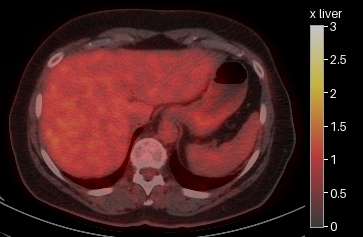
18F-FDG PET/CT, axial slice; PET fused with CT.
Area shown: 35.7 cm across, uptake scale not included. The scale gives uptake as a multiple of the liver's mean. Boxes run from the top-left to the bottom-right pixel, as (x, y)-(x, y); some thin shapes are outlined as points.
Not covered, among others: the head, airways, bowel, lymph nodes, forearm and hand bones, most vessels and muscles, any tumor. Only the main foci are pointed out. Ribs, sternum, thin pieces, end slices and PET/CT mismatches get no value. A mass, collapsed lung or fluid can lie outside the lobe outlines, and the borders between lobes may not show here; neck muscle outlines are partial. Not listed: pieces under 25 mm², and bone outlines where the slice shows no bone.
Level of the lung bases and upper abdomen.
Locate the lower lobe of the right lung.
Outline (126, 157) (127, 161) (122, 174) (105, 187) (85, 187) (70, 178) (102, 179) (118, 170) and (132, 129)-(140, 141).
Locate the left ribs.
At (255, 65)-(263, 78) and (261, 104)-(265, 123) and (239, 151)-(258, 177) and (182, 189)-(207, 197).
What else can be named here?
IVC: (129, 113)-(142, 123)
Stomach with its contents: (166, 61)-(248, 134); about 0.6 x liver
Right paraspinal muscles: (98, 186)-(143, 210); about 0.3 x liver
Right ribs: (48, 53)-(61, 67) and (36, 94)-(40, 117) and (42, 150)-(64, 180) and (88, 188)-(112, 195)
Left paraspinal muscles: (152, 188)-(193, 212); about 0.3 x liver
Spleen: (185, 112)-(257, 176); about 0.7 x liver
Liver: (41, 48)-(221, 176); mean uptake on this slice 1.0 times the whole liver's mean
Lower lobe of the left lung: outline (174, 153) (178, 164) (189, 174) (208, 179) (233, 176) (228, 182) (213, 188) (185, 187) (176, 179) (171, 168) (170, 160)
Vertebrae (parts of three levels): (131, 139)-(165, 168) and (134, 170)-(141, 177) and (133, 178)-(164, 193) and (145, 201)-(151, 204)
Aorta: (157, 121)-(177, 142); about 0.9 x liver